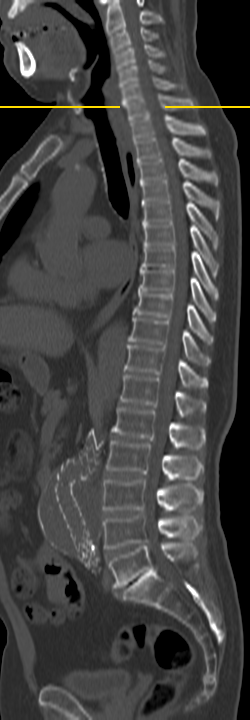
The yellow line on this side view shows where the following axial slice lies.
The line runs through the body of C7.
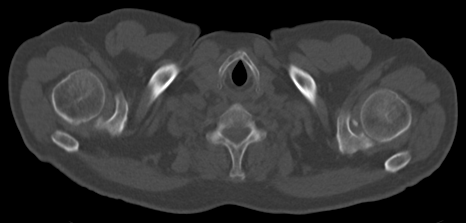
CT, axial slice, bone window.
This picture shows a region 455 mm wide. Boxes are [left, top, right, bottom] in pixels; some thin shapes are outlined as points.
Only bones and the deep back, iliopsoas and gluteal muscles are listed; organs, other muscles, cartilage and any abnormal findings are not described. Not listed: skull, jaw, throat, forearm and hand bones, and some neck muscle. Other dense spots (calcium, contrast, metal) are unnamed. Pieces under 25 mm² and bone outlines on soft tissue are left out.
Anatomy:
- C7 vertebra: outline 236,104 254,118 258,129 264,128 264,122 277,125 269,129 264,138 252,141 244,148 240,159 243,178 230,177 232,156 226,145 212,143 206,138 207,132 215,131 216,118
- Left clavicle: [289, 65, 319, 110]
- Right clavicle: [146, 63, 178, 108]
- Left humerus: [359, 89, 411, 143]
- Right humerus: [51, 69, 105, 126]
- Left scapula: [336, 111, 376, 153] and [385, 150, 410, 171]
- Right scapula: [89, 93, 127, 135] and [51, 129, 78, 151]
- Left deep back muscles (part): [246, 143, 274, 175]
- Right deep back muscles (part): [194, 147, 227, 173]